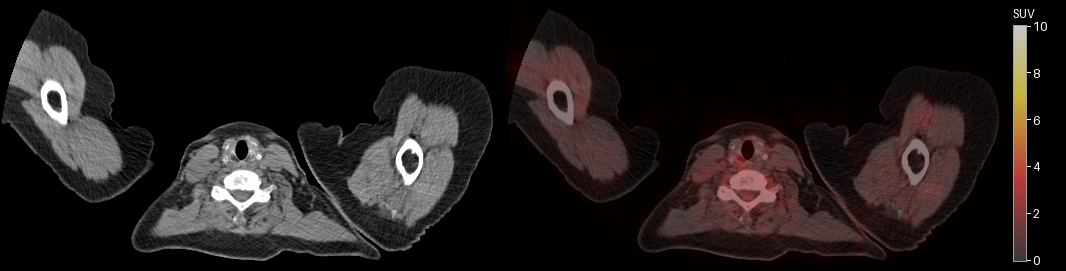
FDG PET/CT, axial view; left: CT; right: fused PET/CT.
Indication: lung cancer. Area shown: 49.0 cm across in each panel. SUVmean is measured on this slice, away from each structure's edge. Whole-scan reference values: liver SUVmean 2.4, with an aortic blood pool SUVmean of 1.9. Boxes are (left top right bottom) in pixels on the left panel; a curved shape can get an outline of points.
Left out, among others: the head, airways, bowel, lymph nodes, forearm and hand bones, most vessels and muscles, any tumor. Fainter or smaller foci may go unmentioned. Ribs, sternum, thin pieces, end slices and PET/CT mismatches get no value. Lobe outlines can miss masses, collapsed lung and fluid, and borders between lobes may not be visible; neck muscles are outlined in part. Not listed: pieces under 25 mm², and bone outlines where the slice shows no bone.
Lower neck.
[{"structure": "left deep back muscles (part)", "location": "(249 207 276 229)", "uptake": "SUVmean 1.0"}, {"structure": "right deep back muscles (part)", "location": "(204 205 228 223)", "uptake": "SUVmean 0.8"}, {"structure": "left humerus", "location": "(396 139 422 185)", "uptake": "SUVmean 0.5"}, {"structure": "right humerus", "location": "(41 80 67 124)", "uptake": "SUVmean 0.4"}, {"structure": "cervical vertebrae (parts of two levels)", "location": "(229 171 253 178) and outline 254,174 260,181 258,190 274,185 274,189 268,193 268,200 252,201 247,207 238,209 227,198 212,195 212,188 219,187 237,202 248,201 255,190 241,187 and (224 176 234 187) and (234 181 243 187)"}]